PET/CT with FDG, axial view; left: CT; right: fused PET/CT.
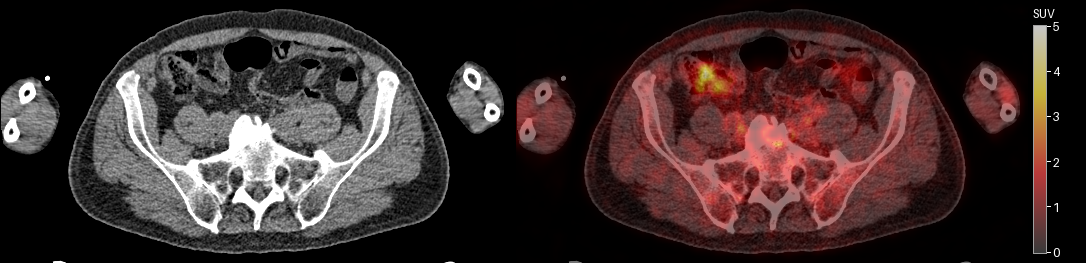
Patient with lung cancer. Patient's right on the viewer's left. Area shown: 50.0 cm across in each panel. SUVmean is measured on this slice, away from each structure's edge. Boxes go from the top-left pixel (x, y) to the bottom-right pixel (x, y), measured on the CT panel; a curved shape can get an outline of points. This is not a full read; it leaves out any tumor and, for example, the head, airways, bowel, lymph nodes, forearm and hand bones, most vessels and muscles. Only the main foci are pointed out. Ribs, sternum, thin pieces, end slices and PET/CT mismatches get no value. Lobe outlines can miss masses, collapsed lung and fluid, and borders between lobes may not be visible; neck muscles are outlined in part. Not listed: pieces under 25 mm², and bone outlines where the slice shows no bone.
The slice passes through the pelvis.
On this slice:
- Left iliac artery: (291, 106) to (303, 119)
- Right iliac artery: (209, 112) to (223, 123)
- Left iliac vein: (269, 113) to (300, 143); SUVmean 1.4
- Right iliac vein: (212, 123) to (225, 142)
- Left deep back muscles: (264, 206) to (294, 232); SUVmean 0.6
- Right deep back muscles: (223, 206) to (250, 232); SUVmean 0.6
- Left gluteus maximus: (324, 192) to (390, 228); SUVmean 0.5
- Right gluteus maximus: (123, 192) to (193, 232); SUVmean 0.6
- Left gluteus medius: (338, 107) to (420, 196); SUVmean 0.7
- Right gluteus medius: outline (103, 116) (117, 140) (174, 187) (177, 199) (166, 199) (126, 183) (104, 179) (95, 168) (92, 157) (95, 127); SUVmean 0.7
- Left gluteus minimus: (394, 109) to (397, 123)
- Right gluteus minimus: outline (115, 98) (122, 106) (126, 128) (145, 157) (135, 154) (121, 140) (112, 117); SUVmean 0.7
- Left iliopsoas: (297, 84) to (377, 155); SUVmean 0.7
- Right iliopsoas: (141, 96) to (211, 160); SUVmean 0.7
- Left ilium: outline (383, 70) (393, 72) (397, 78) (387, 134) (337, 186) (323, 216) (303, 228) (297, 217) (298, 203) (328, 163) (326, 155) (335, 163) (348, 160) (368, 139) (377, 112) (377, 76); SUVmean 1.2
- Right ilium: outline (131, 70) (139, 76) (136, 91) (146, 134) (167, 160) (181, 166) (190, 161) (197, 179) (219, 207) (216, 232) (194, 219) (169, 176) (141, 151) (132, 137) (126, 106) (117, 88) (121, 76); SUVmean 1.1
- Sacrum: (191, 121) to (327, 225); SUVmean 1.3